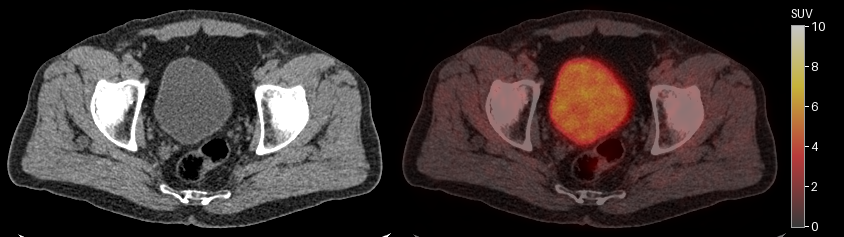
FDG PET/CT, axial view; left: CT; right: fused PET/CT.
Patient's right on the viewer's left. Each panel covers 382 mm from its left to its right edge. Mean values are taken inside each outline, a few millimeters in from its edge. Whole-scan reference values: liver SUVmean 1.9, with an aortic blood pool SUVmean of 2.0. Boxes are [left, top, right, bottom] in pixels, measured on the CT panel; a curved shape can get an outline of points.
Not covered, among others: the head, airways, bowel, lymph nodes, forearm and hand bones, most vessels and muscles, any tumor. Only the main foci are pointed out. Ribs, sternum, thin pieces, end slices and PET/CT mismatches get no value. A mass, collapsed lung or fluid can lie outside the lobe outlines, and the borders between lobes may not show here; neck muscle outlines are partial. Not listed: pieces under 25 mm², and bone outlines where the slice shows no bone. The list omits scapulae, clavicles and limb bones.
The slice passes through the pelvis.
Left iliac artery at [266, 60, 278, 70]. Right iliac artery at [123, 54, 131, 63]. The left iliac vein is at [254, 66, 267, 80]. The right iliac vein is at [131, 61, 142, 74]. Left gluteus maximus, [231, 151, 363, 209], SUVmean about 0.5. Right gluteus maximus outline 35,135 39,135 48,147 55,147 56,151 76,151 77,156 93,156 94,160 105,160 106,164 134,168 160,197 168,197 168,205 163,209 144,209 143,205 135,205 134,200 110,196 109,192 102,192 93,184 44,180 43,175 31,175 27,171 27,151 31,150 31,139: SUVmean about 0.5. Left gluteus medius [306, 89, 359, 159]: SUVmean about 0.7. Right gluteus medius [35, 81, 76, 150]: SUVmean about 0.8. Left gluteus minimus, outline 323,89 330,89 330,117 326,118 326,125 309,139 309,146 289,150 310,125 314,106 323,101, SUVmean about 0.8. Right gluteus minimus, [65, 89, 101, 138], SUVmean about 1.1. Left iliopsoas [268, 56, 326, 84]: SUVmean about 0.8. The right iliopsoas is at [81, 47, 130, 76], SUVmean about 0.8. The left hip bone is at [256, 84, 307, 154], SUVmean about 1.0. Right hip bone [91, 78, 145, 150]: SUVmean about 0.9. Sacrum at outline 162,184 176,194 182,191 201,191 211,195 225,192 230,194 227,197 212,197 207,203 191,197 187,198 187,202 183,202 175,194 163,191 160,188.
Further areas of uptake in the abdomen or pelvis: [157, 61, 233, 140]; peak SUV 6.0 in this picture.